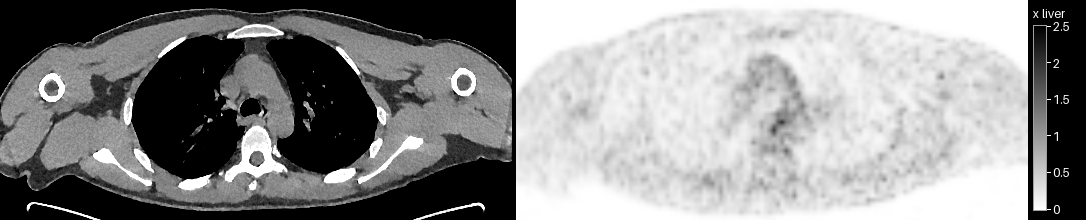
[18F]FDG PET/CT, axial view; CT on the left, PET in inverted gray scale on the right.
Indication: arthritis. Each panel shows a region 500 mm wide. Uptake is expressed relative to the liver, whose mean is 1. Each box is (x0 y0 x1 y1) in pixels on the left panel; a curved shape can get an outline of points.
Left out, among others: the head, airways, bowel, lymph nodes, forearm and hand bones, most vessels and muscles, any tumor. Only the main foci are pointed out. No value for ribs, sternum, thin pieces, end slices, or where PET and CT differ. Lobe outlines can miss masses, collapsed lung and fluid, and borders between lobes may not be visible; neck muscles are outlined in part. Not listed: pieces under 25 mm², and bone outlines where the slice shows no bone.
Chest.
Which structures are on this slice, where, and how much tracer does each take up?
The left lower lobe is at (278 140 346 173). Right lower lobe: outline 242,129 231,156 217,170 194,179 176,176 203,163. Left upper lobe, (267 35 378 165), mean uptake 0.2 times the liver's. Right upper lobe, (132 34 243 174), mean uptake 0.2 times the liver's. Aorta, (236 55 277 94) and (269 103 294 137), mean uptake 0.7 times the liver's. Left deep back muscles, (260 173 296 194), mean uptake 0.6 times the liver's. Right deep back muscles, (217 173 250 195), mean uptake 0.6 times the liver's. Left humerus (451 68 476 96): mean uptake 0.4 times the liver's. The right humerus is at (38 74 63 102), mean uptake 0.3 times the liver's. The left scapula is at outline 408,137 420,138 420,147 402,151 380,173 364,182 359,182 359,178 372,174 383,166. The right scapula is at outline 101,149 109,151 120,167 127,172 149,180 149,185 133,179 112,163 98,162 93,155. Sternum at (229 24 281 37). Vertebra, (241 128 271 159) and (236 161 278 177), mean uptake 0.8 times the liver's. Right ribs: (158 38 183 57) and (124 99 131 125) and (135 149 153 171) and (180 175 210 188). The left ribs are at (337 47 359 74) and (377 109 385 125) and (369 139 380 157) and (322 169 354 182).